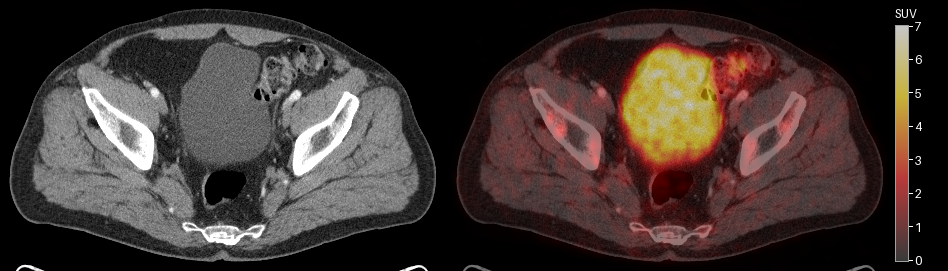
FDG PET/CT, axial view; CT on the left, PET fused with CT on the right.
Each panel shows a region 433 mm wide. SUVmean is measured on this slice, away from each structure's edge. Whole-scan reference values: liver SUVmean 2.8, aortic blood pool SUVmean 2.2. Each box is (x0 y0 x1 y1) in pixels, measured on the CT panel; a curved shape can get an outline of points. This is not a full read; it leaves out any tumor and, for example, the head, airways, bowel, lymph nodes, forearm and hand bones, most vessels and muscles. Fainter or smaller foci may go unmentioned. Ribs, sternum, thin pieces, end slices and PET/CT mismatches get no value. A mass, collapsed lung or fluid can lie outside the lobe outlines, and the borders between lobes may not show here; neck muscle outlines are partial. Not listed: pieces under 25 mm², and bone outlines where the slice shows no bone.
Pelvic level.
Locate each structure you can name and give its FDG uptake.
The bladder is at (180 45 268 163), SUV up to 7.0 here. Left external iliac artery at (285 90 301 102). Right external iliac artery: (151 87 158 96). Left external iliac vein at (282 102 290 126). The right iliac vein is at (156 96 167 113). The left gluteus maximus is at (266 177 413 241), mean SUV 0.5. The right gluteus maximus is at (35 165 184 243), mean SUV 0.5. Left gluteus medius, (311 97 407 184), mean SUV 0.6. The right gluteus medius is at (42 100 99 172), mean SUV 0.8. The left gluteus minimus is at outline 373,94 381,97 381,101 355,147 342,158 325,162 353,127 363,100, mean SUV 0.7. Right gluteus minimus, outline 66,91 81,97 94,124 125,161 92,144 66,102, mean SUV 0.8. Left iliopsoas muscle (289 70 362 129): mean SUV 0.6. The right iliopsoas muscle is at (79 68 156 124), mean SUV 0.7. The left iliac bone is at (292 91 358 175), mean SUV 1.0. The right iliac bone is at (83 88 153 169), mean SUV 1.0. Sacrum, (183 222 264 244), mean SUV 0.8.